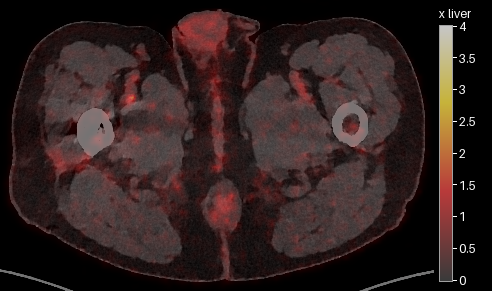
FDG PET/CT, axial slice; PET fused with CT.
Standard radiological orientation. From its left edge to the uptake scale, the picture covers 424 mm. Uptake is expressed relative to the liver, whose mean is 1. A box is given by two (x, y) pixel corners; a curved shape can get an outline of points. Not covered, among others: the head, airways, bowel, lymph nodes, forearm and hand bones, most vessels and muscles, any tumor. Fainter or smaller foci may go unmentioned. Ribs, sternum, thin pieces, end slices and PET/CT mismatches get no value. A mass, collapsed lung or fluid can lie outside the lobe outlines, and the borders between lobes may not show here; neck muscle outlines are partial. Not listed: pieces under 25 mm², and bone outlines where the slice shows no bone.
Upper thighs.
Left gluteus maximus (279, 161)-(378, 250): about 0.2 x liver. Right gluteus maximus (67, 172)-(177, 259): about 0.2 x liver. Left femur, (332, 102)-(368, 147), about 0.3 x liver. Right femur, (77, 107)-(115, 155), about 0.2 x liver.